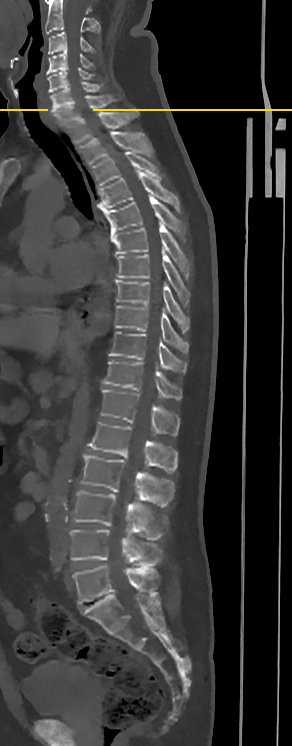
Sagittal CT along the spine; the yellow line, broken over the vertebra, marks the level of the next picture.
The line crosses the C7 vertebral body.
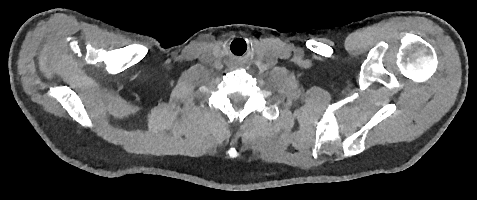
CT, axial slice, soft-tissue window.
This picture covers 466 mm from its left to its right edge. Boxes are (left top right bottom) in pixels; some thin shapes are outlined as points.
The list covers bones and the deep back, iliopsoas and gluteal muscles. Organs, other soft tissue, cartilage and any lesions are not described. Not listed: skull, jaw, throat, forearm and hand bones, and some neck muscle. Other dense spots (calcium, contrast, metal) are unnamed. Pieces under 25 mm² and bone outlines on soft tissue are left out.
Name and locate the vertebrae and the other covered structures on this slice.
[{"structure": "part of C6", "location": "(232 69 248 74)"}, {"structure": "C7", "location": "(201 74 268 119)"}, {"structure": "part of T1", "location": "(258 101 279 120) and (227 146 237 159)"}, {"structure": "left clavicle", "location": "(304 39 331 54)"}, {"structure": "right clavicle", "location": "(86 43 151 73)"}, {"structure": "left humerus", "location": "(396 31 440 84)"}, {"structure": "left scapula", "location": "outline 381,40 388,43 381,55 381,64 395,72 403,85 392,90 375,85 365,96 341,108 338,117 343,123 357,128 379,106 391,103 395,110 366,132 358,153 343,157 329,145 324,145 316,157 318,131 320,128 324,131 338,128 335,118 327,115 338,103 361,91 359,80 364,62 370,48"}, {"structure": "right scapula", "location": "outline 63,88 71,89 82,100 99,131 97,133 83,127 55,96 and (58 39 79 56)"}, {"structure": "left paraspinal muscles (part)", "location": "(242 118 275 151)"}, {"structure": "right paraspinal muscles (part)", "location": "(197 112 227 145)"}]